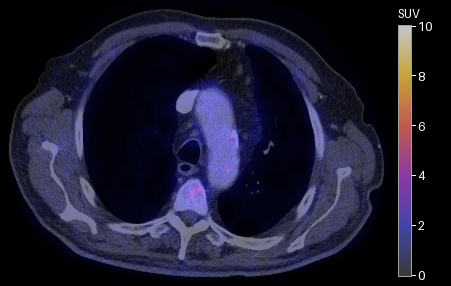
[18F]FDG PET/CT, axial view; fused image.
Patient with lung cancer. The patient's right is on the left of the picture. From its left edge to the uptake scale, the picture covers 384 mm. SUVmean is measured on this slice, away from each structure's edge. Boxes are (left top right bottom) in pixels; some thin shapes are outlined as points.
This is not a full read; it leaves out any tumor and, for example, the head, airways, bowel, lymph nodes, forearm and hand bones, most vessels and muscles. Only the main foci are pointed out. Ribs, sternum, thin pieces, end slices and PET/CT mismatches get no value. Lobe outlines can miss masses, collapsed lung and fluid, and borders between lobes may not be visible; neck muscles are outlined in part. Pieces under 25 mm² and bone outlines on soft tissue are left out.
The slice passes through the chest.
Right lower lobe at (137 202 164 221). Left upper lobe, (219 46 313 235), SUVmean about 0.4. Right upper lobe, (83 36 213 221), SUVmean about 0.3. The aorta is at (195 89 238 187), SUVmean about 1.9. Left deep back muscles, (189 236 219 258), SUVmean about 0.6. Right deep back muscles (148 229 179 252): SUVmean about 0.7. The left scapula is at outline 345,167 349,167 350,172 340,183 338,198 333,207 308,230 301,247 289,250 289,246 333,204 337,193 337,171. Right scapula at outline 45,141 57,148 52,168 69,202 93,220 94,232 81,220 66,220 61,216 66,207 65,195 51,174 51,153 42,146. The sternum is at (196 32 224 47). The vertebrae (parts of two levels) are at (174 180 207 213) and (172 216 181 222) and outline 169,220 181,223 186,228 207,225 204,230 191,234 182,258 179,258 182,236 179,229 and (194 220 207 225) and (151 225 168 236) and (208 233 222 244), SUVmean about 2.3. Right ribs: (75 109 82 158) and (82 179 94 205) and outline 171,209 172,213 165,222 141,235 115,230 109,225 147,223 163,217. Left ribs: outline 306,102 310,103 311,108 315,111 321,128 321,158 316,148 316,136 and (297 188 315 218) and outline 208,214 217,225 235,236 281,238 264,248 232,244 209,225.